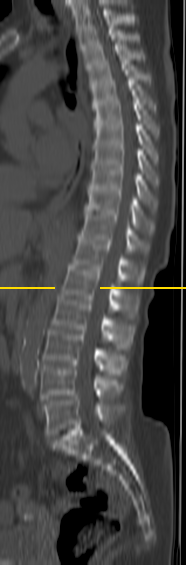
The yellow line on this side view shows where the following axial slice lies.
The line crosses the L1 vertebral body.
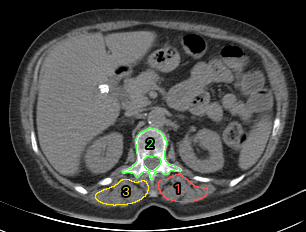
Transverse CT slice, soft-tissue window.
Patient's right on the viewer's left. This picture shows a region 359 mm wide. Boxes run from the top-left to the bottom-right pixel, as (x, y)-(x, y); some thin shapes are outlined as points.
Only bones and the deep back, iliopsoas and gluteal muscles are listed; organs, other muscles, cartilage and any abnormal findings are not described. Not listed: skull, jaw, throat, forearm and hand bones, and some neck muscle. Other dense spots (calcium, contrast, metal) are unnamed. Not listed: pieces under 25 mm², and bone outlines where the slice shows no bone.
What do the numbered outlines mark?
1: left deep back muscles
2: L1 vertebra
3: right deep back muscles
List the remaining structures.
Left 10th rib: (273, 125)-(278, 134)
Left 11th rib: (230, 175)-(243, 185)
Left 12th rib: (195, 177)-(209, 181)
Right 10th rib: (31, 132)-(36, 152)
Right 11th rib: (75, 187)-(85, 193)
Right 12th rib: (100, 179)-(112, 184)
Left psoas: (170, 149)-(172, 156)
Right psoas: (129, 153)-(132, 158)